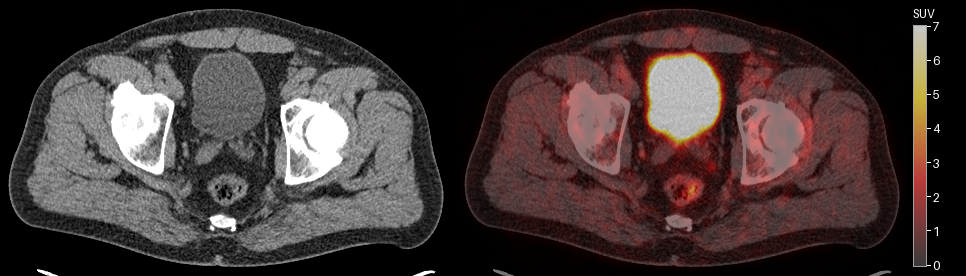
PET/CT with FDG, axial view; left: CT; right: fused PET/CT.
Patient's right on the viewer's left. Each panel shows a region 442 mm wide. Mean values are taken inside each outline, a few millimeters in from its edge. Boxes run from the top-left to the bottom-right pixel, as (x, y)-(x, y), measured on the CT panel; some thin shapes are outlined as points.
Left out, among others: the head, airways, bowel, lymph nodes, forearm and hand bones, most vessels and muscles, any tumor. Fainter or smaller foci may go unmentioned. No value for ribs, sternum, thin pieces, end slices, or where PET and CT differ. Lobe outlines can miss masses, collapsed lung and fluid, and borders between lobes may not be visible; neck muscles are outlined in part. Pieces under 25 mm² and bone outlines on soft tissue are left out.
Pelvic level.
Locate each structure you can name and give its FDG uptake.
| Structure | Location | Uptake |
|---|---|---|
| bladder | (191, 53)-(264, 138) | peak above the display maximum of SUV 7 |
| left external iliac or femoral artery | (298, 67)-(314, 80) | - |
| right external iliac or femoral artery | (155, 64)-(172, 77) | - |
| left external iliac or femoral vein | (281, 78)-(298, 97) | - |
| right external iliac vein | (165, 75)-(183, 97) | mean SUV 1.2 |
| left gluteus maximus | (244, 176)-(418, 249) | mean SUV 0.6 |
| right gluteus maximus | (33, 152)-(192, 243) | mean SUV 0.7 |
| left gluteus medius | (349, 110)-(409, 191) | mean SUV 0.8 |
| right gluteus medius | (47, 92)-(98, 175) | mean SUV 0.8 |
| left gluteus minimus | outline (367, 101) (374, 104) (377, 116) (374, 140) (365, 160) (342, 180) (336, 177) (336, 173) (358, 143) (362, 104) | mean SUV 0.9 |
| right gluteus minimus | (82, 90)-(123, 160) | mean SUV 0.8 |
| left iliopsoas muscle | (298, 70)-(369, 100) | mean SUV 0.7 |
| right iliopsoas muscle | (101, 58)-(166, 92) | mean SUV 0.7 |
| left iliac bone and acetabulum | (281, 98)-(343, 185) | mean SUV 1.1 |
| right iliac bone and acetabulum | (112, 81)-(174, 174) | mean SUV 0.9 |
| sacrum | (210, 215)-(235, 229) | - |
| left femur | (305, 112)-(349, 153) | mean SUV 0.6 |